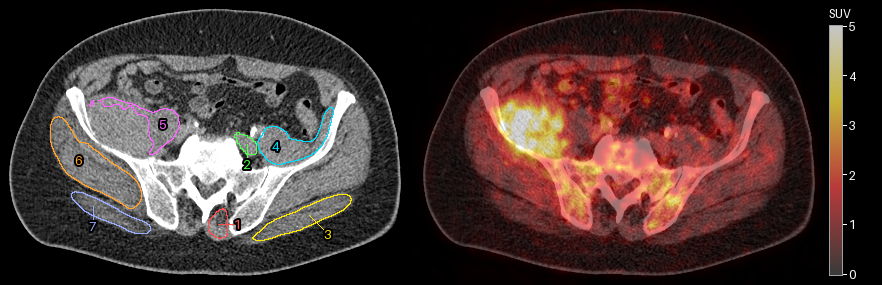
FDG PET/CT, transverse slice; CT on the left, PET fused with CT on the right.
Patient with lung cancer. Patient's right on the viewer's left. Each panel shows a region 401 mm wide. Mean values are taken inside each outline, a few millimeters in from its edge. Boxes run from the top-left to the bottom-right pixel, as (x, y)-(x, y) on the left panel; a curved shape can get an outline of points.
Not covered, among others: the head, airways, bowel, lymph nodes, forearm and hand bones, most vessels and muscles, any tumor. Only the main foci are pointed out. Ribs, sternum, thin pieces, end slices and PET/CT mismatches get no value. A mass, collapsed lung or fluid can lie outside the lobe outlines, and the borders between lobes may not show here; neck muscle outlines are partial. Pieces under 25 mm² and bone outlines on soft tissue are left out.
The slice passes through the pelvis.
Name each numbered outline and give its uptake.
1: left deep back muscles, SUVmean 0.7
2: left iliac vein, SUVmean 1.4
3: left gluteus maximus, SUVmean 0.7
4: left iliopsoas, SUVmean 1.1
5: right iliopsoas, SUVmean 1.0
6: right gluteus medius, SUVmean 1.2
7: right gluteus maximus, SUVmean 0.7
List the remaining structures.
Left iliac artery: (251, 126)-(264, 136)
Right iliac artery: (186, 117)-(198, 128)
Right iliac vein: (174, 124)-(187, 140)
Right deep back muscles: (180, 203)-(199, 233); SUVmean 0.7
Left gluteus medius: outline (356, 114) (363, 116) (368, 135) (367, 159) (360, 178) (285, 209) (273, 210) (275, 199) (288, 183) (318, 168) (336, 153) (345, 137) (348, 122); SUVmean 1.0
Left gluteus minimus: (330, 121)-(346, 155)
Right gluteus minimus: (69, 110)-(85, 141)
Left ilium: outline (340, 90) (352, 94) (355, 100) (342, 112) (330, 148) (315, 162) (297, 169) (284, 181) (255, 226) (234, 234) (229, 230) (229, 220) (263, 185) (269, 166) (292, 166) (315, 154) (323, 145) (330, 133); SUVmean 2.2
Right ilium: outline (74, 86) (82, 92) (90, 125) (103, 140) (132, 157) (150, 158) (150, 171) (175, 198) (178, 212) (175, 228) (166, 228) (149, 216) (136, 172) (124, 159) (92, 140) (83, 129) (66, 94) (66, 90); SUVmean 2.3
Sacrum: (149, 138)-(267, 220); SUVmean 2.2
There is also increased uptake at (86, 108)-(140, 154), (137, 119)-(146, 129) and (91, 103)-(98, 112) (brightest of these: peak above SUV 5, the top of the scale).